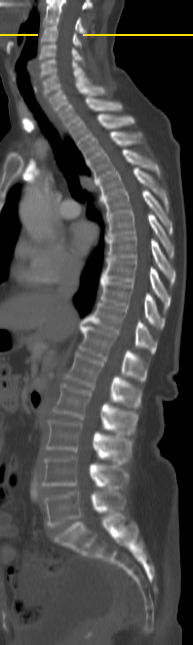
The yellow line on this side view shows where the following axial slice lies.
Level: C3.
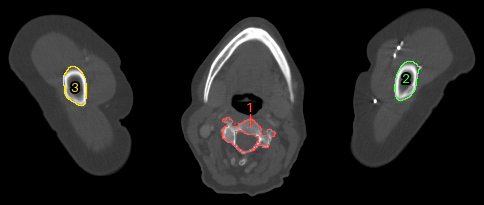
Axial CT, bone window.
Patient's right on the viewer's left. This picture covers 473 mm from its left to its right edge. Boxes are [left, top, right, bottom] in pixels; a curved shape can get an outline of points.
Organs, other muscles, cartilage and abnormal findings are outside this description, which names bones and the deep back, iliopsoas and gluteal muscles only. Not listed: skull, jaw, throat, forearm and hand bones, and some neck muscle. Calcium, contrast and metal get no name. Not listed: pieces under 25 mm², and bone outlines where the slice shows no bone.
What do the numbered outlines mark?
1: C3
2: left humerus
3: right humerus
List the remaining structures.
Part of C2: [239, 159, 246, 165]